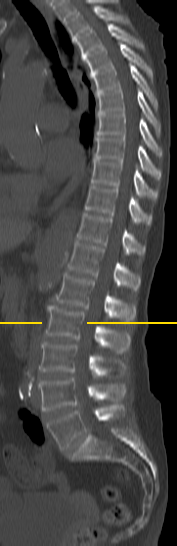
Sagittal CT along the spine; the yellow line, broken over the vertebra, marks the level of the next picture.
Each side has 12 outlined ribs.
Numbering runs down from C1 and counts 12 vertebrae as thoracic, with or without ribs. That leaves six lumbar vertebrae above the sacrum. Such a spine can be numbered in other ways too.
The line crosses the L3 vertebral body.
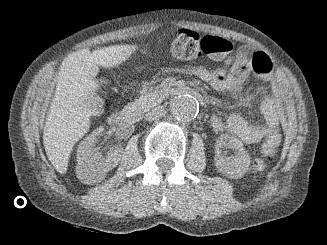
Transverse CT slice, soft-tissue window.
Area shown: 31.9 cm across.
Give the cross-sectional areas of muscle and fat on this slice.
Visceral fat: 95 cm²
Skeletal muscle: 122 cm², mean density 5 HU
Subcutaneous fat: 102 cm²